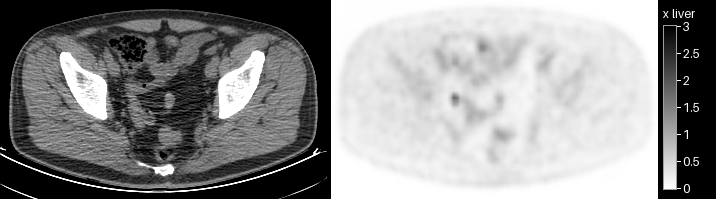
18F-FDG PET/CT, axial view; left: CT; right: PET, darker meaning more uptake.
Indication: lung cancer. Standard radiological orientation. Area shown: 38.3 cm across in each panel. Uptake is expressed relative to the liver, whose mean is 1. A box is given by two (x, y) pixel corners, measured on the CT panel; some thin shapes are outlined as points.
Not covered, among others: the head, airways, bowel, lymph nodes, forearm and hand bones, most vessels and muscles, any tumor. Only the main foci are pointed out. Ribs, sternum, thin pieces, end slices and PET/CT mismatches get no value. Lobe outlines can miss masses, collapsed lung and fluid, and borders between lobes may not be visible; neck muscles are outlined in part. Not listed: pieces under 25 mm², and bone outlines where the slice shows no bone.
The slice passes through the pelvis.
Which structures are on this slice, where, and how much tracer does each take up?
Outlined structures:
- Left external iliac artery: (212, 56)-(219, 64)
- Right external iliac artery: (103, 52)-(112, 61)
- Left external iliac vein: (205, 62)-(215, 77)
- Right external iliac vein: (108, 61)-(119, 75)
- Left gluteus maximus: (189, 113)-(296, 169); mean uptake 0.2 times the liver's
- Right gluteus maximus: (30, 114)-(138, 173); mean uptake 0.3 times the liver's
- Left gluteus medius: (243, 52)-(302, 124); mean uptake 0.2 times the liver's
- Right gluteus medius: (24, 57)-(64, 119); mean uptake 0.3 times the liver's
- Left gluteus minimus: outline (273, 51) (280, 53) (274, 83) (259, 103) (248, 110) (264, 77) (267, 58); mean uptake 0.3 times the liver's
- Right gluteus minimus: outline (43, 52) (49, 52) (53, 56) (62, 81) (81, 111) (68, 106) (47, 78) (42, 60); mean uptake 0.3 times the liver's
- Left iliopsoas: (218, 35)-(266, 73); mean uptake 0.2 times the liver's
- Right iliopsoas: (56, 39)-(105, 76); mean uptake 0.4 times the liver's
- Left ilium: (219, 51)-(264, 118); mean uptake 0.5 times the liver's
- Right ilium: (60, 52)-(105, 119); mean uptake 0.6 times the liver's
- Coccyx or lowest sacrum: (153, 165)-(173, 175)